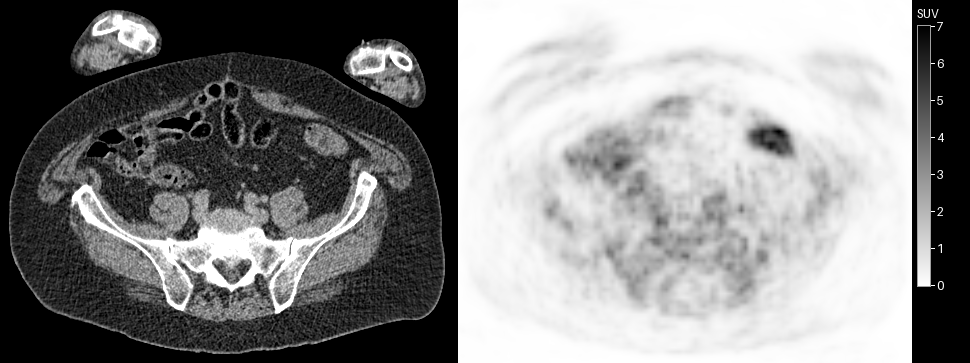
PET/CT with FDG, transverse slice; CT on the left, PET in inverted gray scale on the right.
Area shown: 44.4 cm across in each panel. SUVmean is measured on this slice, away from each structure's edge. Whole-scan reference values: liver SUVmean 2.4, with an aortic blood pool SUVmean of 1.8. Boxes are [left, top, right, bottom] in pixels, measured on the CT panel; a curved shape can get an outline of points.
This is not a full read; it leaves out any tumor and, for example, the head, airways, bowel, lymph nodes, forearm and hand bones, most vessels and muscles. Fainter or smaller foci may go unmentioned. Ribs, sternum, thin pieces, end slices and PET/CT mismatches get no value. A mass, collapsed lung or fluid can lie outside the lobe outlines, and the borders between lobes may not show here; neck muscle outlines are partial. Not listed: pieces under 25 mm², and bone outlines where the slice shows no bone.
Pelvis.
Left iliac artery at [246, 194, 258, 202]. Right iliac artery: [192, 190, 208, 205]. The left iliac vein is at [246, 201, 268, 223], SUVmean 3.0, above the liver. Right iliac vein: [192, 206, 205, 222]. Left deep back muscles, [235, 286, 266, 319], SUVmean 1.2. Right deep back muscles [190, 287, 223, 317]: SUVmean 1.4. The left gluteus maximus is at [303, 284, 342, 302], SUVmean 0.7. The right gluteus maximus is at [121, 284, 159, 303], SUVmean 0.8. Left gluteus medius [304, 200, 383, 285]: SUVmean 0.9. The right gluteus medius is at [80, 224, 159, 283], SUVmean 1.2. The left iliopsoas is at [269, 183, 354, 236], SUVmean 1.6. Right iliopsoas, [109, 194, 188, 237], SUVmean 1.7. The left ilium is at outline 360,172 366,172 376,180 365,213 314,252 303,267 291,303 277,313 270,294 270,280 289,256 292,241 319,237 347,216 354,202, SUVmean 2.3. Right ilium, outline 86,183 109,217 130,234 144,240 168,240 169,254 192,286 183,310 167,302 157,267 142,249 87,222 78,203 72,200 76,190, SUVmean 2.2. Sacrum, [169, 226, 289, 291], SUVmean 2.4.
Further areas of uptake in the abdomen or pelvis: [292, 127, 332, 153] and [155, 157, 170, 170]; highest among them: peak above SUV 7, the top of the scale.